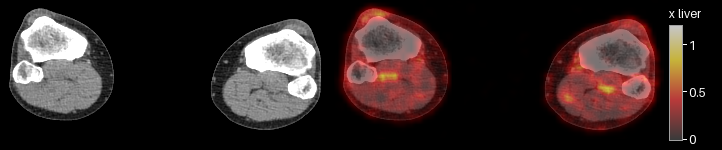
FDG PET/CT, axial slice; CT on the left, PET fused with CT on the right.
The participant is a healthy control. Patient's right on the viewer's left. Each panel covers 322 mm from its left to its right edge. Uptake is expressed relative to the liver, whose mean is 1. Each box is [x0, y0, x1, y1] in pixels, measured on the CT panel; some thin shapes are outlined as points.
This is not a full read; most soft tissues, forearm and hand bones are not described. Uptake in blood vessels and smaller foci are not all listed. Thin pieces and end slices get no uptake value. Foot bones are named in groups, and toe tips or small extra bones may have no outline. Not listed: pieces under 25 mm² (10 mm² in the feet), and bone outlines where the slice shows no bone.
Knee region.
| Structure | Location | Uptake |
|---|---|---|
| left fibula | [288, 75, 315, 98] | mean uptake 0.1 times the liver's |
| right fibula | [13, 61, 42, 83] | mean uptake 0.1 times the liver's |
| left tibia | [244, 29, 314, 78] | mean uptake 0.1 times the liver's |
| right tibia | [21, 16, 87, 63] | mean uptake 0.1 times the liver's |